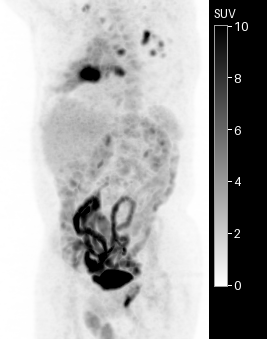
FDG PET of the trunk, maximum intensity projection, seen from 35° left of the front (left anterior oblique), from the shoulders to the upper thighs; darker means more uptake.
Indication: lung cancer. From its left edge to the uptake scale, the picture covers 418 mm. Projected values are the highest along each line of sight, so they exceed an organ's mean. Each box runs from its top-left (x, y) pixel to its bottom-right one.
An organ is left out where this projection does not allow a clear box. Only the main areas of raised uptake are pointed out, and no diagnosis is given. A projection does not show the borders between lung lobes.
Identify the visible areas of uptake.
Liver (39, 97) to (120, 185): projected value about SUV 2.5. Spleen, (135, 104) to (183, 143), projected value about SUV 2.0. The left kidney is at (137, 121) to (175, 176), peak SUV 5.9 in this picture. Right kidney, (81, 127) to (118, 185), peak SUV 6.5 in this picture. Urinary bladder (81, 251) to (141, 293): peak above SUV 10, the top of the scale.
Increased uptake in the right lung field, in or next to the right lower lobe covers (54, 36) to (126, 93) (peak above SUV 10, the top of the scale). A focus of increased uptake lies in the chest, left of the midline, at (139, 29) to (152, 47); peak above SUV 10, the top of the scale. There is a focus of increased uptake in the chest, left of the midline (peak SUV 6.3 in this picture), at (148, 49) to (158, 57). There is a focus of increased uptake in the chest, left of the midline (peak SUV 5.5 in this picture), at (157, 40) to (164, 50). There is a focus of increased uptake in the lower neck, right of the midline (peak SUV 4.9 in this picture), at (83, 4) to (91, 12). There is a focus of increased uptake in the region below the hip bones, near the midline (peak SUV 4.6 in this picture), at (88, 316) to (98, 327).
Further areas of uptake project over the abdomen or pelvis at (67, 188) to (136, 269), (121, 284) to (141, 309), (131, 267) to (140, 276), (69, 179) to (77, 186), (63, 214) to (69, 221) and (61, 221) to (66, 228); brightest of these: peak above SUV 10, the top of the scale.